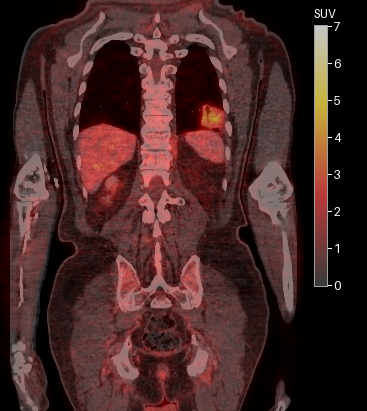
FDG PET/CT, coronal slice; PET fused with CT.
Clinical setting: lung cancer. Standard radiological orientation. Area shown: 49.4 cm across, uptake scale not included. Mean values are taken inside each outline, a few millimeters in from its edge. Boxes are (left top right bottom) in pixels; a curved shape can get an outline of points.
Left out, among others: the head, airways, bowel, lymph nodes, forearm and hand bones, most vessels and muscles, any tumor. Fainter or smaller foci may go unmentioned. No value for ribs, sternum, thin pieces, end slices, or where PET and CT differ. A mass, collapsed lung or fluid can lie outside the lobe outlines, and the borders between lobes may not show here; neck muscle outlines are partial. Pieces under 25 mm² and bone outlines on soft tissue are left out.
The plane lies in the back part of the trunk.
[{"structure": "right kidney", "location": "(105 176 118 190) and (103 195 111 201)"}, {"structure": "liver", "location": "(79 124 135 192)", "uptake": "SUVmean about 2.3"}, {"structure": "left lower lobe", "location": "(175 44 221 133) and (205 107 208 113)", "uptake": "SUVmean about 0.6, well below the liver"}, {"structure": "right lower lobe", "location": "(79 39 139 135)", "uptake": "SUVmean about 0.5, well below the liver"}, {"structure": "spleen", "location": "(185 131 223 162)", "uptake": "SUVmean about 1.9, below the liver"}, {"structure": "left deep back muscles", "location": "(162 209 200 282) and (160 18 179 38)", "uptake": "SUVmean about 0.8"}, {"structure": "right deep back muscles", "location": "(119 220 153 280) and (133 17 154 38)", "uptake": "SUVmean about 0.9"}, {"structure": "left gluteus maximus", "location": "(205 269 245 407)", "uptake": "SUVmean about 0.7"}, {"structure": "right gluteus maximus", "location": "(72 273 112 410)", "uptake": "SUVmean about 0.7"}, {"structure": "right gluteus medius", "location": "(109 264 115 281)"}, {"structure": "right psoas", "location": "(130 172 139 206)", "uptake": "SUVmean about 0.9"}, {"structure": "left ilium", "location": "(180 255 201 306)", "uptake": "SUVmean about 1.6"}, {"structure": "left ischium", "location": "(187 347 208 375)", "uptake": "SUVmean about 1.1"}, {"structure": "left hip bone", "location": "(191 335 196 344)"}, {"structure": "right ilium", "location": "(116 255 137 310)", "uptake": "SUVmean about 1.7"}, {"structure": "right ischium", "location": "(112 337 137 379)", "uptake": "SUVmean about 0.9"}, {"structure": "sacrum", "location": "outline 154,275 161,275 168,286 178,286 180,290 186,290 188,304 191,308 183,308 179,300 168,293 161,284 157,284 153,291 143,300 139,308 129,309 132,304 133,292 137,292 141,287 146,289 and (151 296 170 306)", "uptake": "SUVmean about 1.2"}, {"structure": "left humerus", "location": "(249 160 291 204)", "uptake": "SUVmean about 0.4"}, {"structure": "right humerus", "location": "(14 153 47 200)", "uptake": "SUVmean about 0.5"}, {"structure": "left scapula", "location": "outline 200,11 206,19 220,29 223,41 235,48 233,55 229,58 224,54 219,32 211,23 201,20 199,16", "uptake": "SUVmean about 0.8"}, {"structure": "right scapula", "location": "outline 101,13 103,13 101,22 82,39 81,53 75,63 69,66 68,57 79,51 82,36 98,21"}, {"structure": "vertebrae (parts of 15 levels)", "location": "(155 14 158 21) and (152 27 160 36) and (135 34 167 50) and (168 35 178 42) and (144 50 151 58) and (159 51 171 59) and (158 66 165 83) and (145 67 153 83) and (144 84 167 98) and (143 101 169 115) and (141 116 168 130) and (140 131 169 148) and (140 151 170 168) and (141 171 167 186) and outline 164,191 170,198 179,198 184,203 165,203 163,206 164,220 161,221 157,216 157,205 and (140 194 153 222) and (165 209 169 219) and (142 210 146 221) and (152 220 160 235) and (154 242 160 259) and (155 262 160 272)", "uptake": "SUVmean about 1.8"}, {"structure": "right ribs", "location": "outline 125,32 131,33 131,36 128,38 108,38 90,53 93,44 98,39 and (131 47 142 55) and (83 62 92 74) and (139 62 146 73) and (141 79 145 88) and (79 82 85 94) and (74 103 79 115) and (73 126 78 139) and (77 157 79 168) and (82 187 85 196)"}, {"structure": "left ribs", "location": "(185 34 214 48) and (174 49 186 56) and (211 57 221 71) and (166 64 175 73) and (219 79 225 92) and (166 79 171 90) and (167 95 170 103) and (223 99 228 113) and (226 122 231 135) and (226 147 228 158) and (223 180 226 190)"}]
There is a focus of increased uptake in the chest, left of the midline, next to the left lower lobe (peak SUV 4.4 in this picture), at (202 111 217 120).